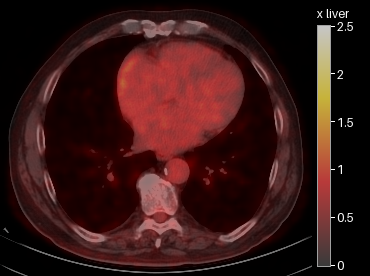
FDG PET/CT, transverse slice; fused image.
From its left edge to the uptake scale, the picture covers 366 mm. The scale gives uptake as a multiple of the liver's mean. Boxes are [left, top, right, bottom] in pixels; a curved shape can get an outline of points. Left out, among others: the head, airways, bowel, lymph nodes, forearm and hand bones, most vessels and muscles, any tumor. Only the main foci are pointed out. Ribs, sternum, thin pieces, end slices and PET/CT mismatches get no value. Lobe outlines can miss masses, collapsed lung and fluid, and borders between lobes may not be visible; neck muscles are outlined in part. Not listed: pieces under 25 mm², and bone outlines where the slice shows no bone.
Thoracic level.
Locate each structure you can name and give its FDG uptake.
Left lower lobe [182, 140, 275, 230]: mean uptake 0.2 times the liver's. Right lower lobe [45, 124, 155, 230]: mean uptake 0.2 times the liver's. Right middle lobe [44, 35, 141, 143]: mean uptake 0.1 times the liver's. Left upper lobe, [213, 49, 275, 143], mean uptake 0.2 times the liver's. Myocardium outline 220,61 232,63 242,72 245,82 244,101 237,116 223,130 205,135 202,131 220,121 235,103 238,82 234,73 228,68 219,68 193,89 174,98 173,93 201,68: mean uptake 0.6 times the liver's. Left atrium, [136, 107, 200, 150], mean uptake 0.8 times the liver's. Right atrium, [116, 56, 169, 118], mean uptake 0.8 times the liver's. Left ventricle [175, 69, 237, 130]: mean uptake 0.8 times the liver's. The right ventricle is at [149, 42, 222, 93], mean uptake 0.7 times the liver's. The aorta is at [165, 158, 189, 183], mean uptake 0.8 times the liver's. The left deep back muscles are at [164, 233, 204, 249], mean uptake 0.3 times the liver's. Right deep back muscles [115, 231, 154, 248]: mean uptake 0.3 times the liver's. Sternum at [148, 23, 167, 36]. The vertebrae (parts of two levels) are at [142, 180, 177, 215] and [134, 220, 183, 238] and [156, 239, 159, 246], mean uptake 0.5 times the liver's. Right ribs: [43, 72, 58, 101] and [37, 126, 44, 152] and [44, 174, 55, 203] and [74, 227, 105, 241]. Left ribs at [252, 61, 268, 83] and [274, 108, 282, 133] and [269, 161, 277, 187] and outline 250,220 253,220 254,224 237,238 231,241 219,239 220,236 232,233.